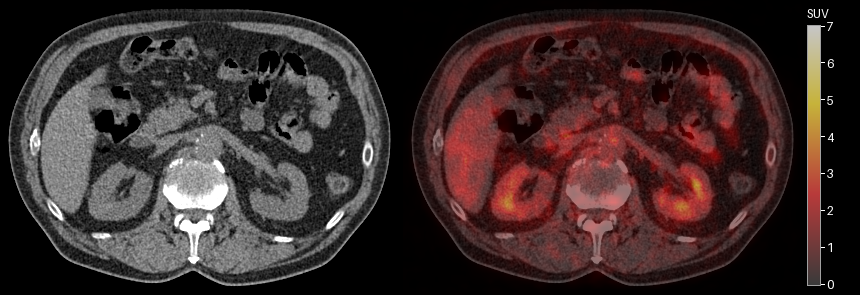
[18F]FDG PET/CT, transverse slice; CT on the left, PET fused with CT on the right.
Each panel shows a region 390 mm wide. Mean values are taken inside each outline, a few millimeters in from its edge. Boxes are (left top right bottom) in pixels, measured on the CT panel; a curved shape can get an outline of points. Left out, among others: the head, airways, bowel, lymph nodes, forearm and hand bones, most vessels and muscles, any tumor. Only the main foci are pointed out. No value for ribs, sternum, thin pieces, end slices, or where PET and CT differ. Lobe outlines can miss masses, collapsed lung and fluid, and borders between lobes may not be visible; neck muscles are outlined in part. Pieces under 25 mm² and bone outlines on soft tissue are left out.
Abdomen.
| Structure | Location | Uptake |
|---|---|---|
| gallbladder | (88 87 113 108) | SUVmean about 1.1 |
| left kidney | (249 163 308 220) | SUVmean about 2.5 |
| right kidney | (88 163 151 220) | SUVmean about 2.3 |
| liver | (42 67 105 212) | SUVmean about 1.6 |
| pancreas | (149 98 195 132) | SUVmean about 1.0 |
| aorta | (194 127 222 159) | SUVmean about 1.8 |
| inferior vena cava | (157 135 178 151) | - |
| left deep back muscles | (202 227 279 269) | SUVmean about 0.7 |
| right deep back muscles | (111 230 187 268) | SUVmean about 0.7 |
| left psoas | (228 187 238 214) | - |
| right psoas | (154 192 165 212) | - |
| vertebrae (parts of two levels) | (164 186 226 210) and (174 215 182 225) and (180 220 208 262) | SUVmean about 1.1 |
| right ribs | (31 129 39 151) and (48 200 62 219) and (92 234 108 237) | - |
| left ribs | (363 143 372 165) and (328 210 342 228) and (276 237 293 240) | - |
On PET there is increased uptake at (291 182 295 187), in or next to the left kidney (peak SUV 4.3 in this picture).